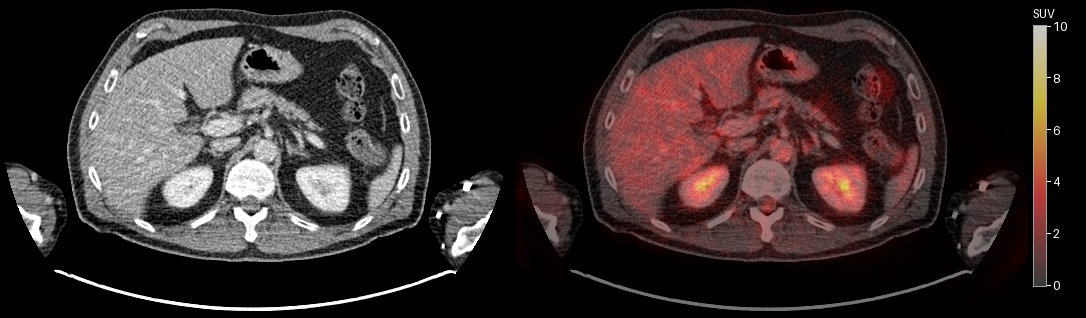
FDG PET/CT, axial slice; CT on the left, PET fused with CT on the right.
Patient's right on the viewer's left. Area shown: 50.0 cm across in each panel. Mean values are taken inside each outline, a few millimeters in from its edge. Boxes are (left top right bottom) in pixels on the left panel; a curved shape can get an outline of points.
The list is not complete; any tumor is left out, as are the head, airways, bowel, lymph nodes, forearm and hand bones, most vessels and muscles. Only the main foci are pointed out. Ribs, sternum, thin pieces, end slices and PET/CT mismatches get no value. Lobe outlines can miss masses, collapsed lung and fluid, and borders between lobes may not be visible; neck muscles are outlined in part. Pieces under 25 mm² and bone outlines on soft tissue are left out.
The slice passes through the abdomen.
On this slice:
Left adrenal gland: (286 141 307 155)
Right adrenal gland: (204 149 222 157)
Left kidney: (295 164 350 211); SUVmean 3.4, above the liver
Right kidney: (163 166 213 208); SUVmean 3.5, above the liver
Liver: (94 36 243 214); SUVmean 2.2
Pancreas: outline 252,86 270,90 286,101 294,102 322,129 311,129 305,120 286,117 274,105 238,111 241,93; SUVmean 1.8, below the liver
Spleen: (369 147 400 209); SUVmean 1.2, below the liver
Stomach: (238 46 302 81); SUVmean 1.4, below the liver
Aorta: (254 139 277 160); SUVmean 2.3, similar to the liver
Inferior vena cava: (211 138 239 151)
Portal and splenic vein: (203 116 240 135) and (303 132 323 148) and (177 90 183 97); SUVmean 1.9, similar to the liver
Left deep back muscles: (260 218 323 251); SUVmean 0.8
Right deep back muscles: (178 218 243 249); SUVmean 0.7
Left humerus: (452 216 487 255); SUVmean 0.3
Right humerus: (22 212 42 242)
Vertebrae (parts of two levels): (226 161 272 197) and (234 207 240 217) and (261 207 267 215) and (237 212 264 240)
Right ribs: (104 70 116 91) and (89 112 97 128) and (89 167 99 188) and (191 212 214 226) and (135 219 153 231)
Left ribs: (391 75 404 97) and (400 113 408 131) and (398 169 408 191) and (355 216 371 229) and (290 216 317 229)
On PET there is increased uptake at (308 173 316 185) and (319 176 336 198), in or next to the left kidney (brightest of these: peak SUV 7.1 in this picture). Increased uptake in or close to the right kidney lies at (178 170 202 194); peak SUV 6.1 in this picture.